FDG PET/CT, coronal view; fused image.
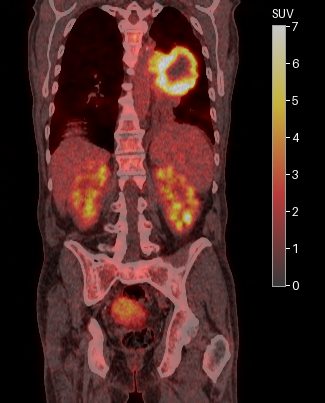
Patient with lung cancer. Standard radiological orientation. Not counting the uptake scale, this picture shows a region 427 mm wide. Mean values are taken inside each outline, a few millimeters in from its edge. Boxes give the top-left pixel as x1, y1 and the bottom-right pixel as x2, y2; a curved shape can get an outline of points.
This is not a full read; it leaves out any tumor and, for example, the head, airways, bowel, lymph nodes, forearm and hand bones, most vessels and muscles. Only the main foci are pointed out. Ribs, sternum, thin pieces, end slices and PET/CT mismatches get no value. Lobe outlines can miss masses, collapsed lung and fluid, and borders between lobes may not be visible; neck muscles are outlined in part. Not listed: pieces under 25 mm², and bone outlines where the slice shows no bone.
The plane lies in the back part of the trunk.
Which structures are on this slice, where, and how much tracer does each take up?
Structures:
Urinary bladder: x1=118 y1=315 x2=130 y2=323
Left kidney: x1=152 y1=169 x2=198 y2=231; SUVmean 3.4
Right kidney: x1=67 y1=167 x2=109 y2=230; SUVmean 3.0
Liver: x1=51 y1=137 x2=109 y2=216; SUVmean 1.7
Left lower lobe: x1=173 y1=101 x2=213 y2=143; SUVmean 0.9
Right lower lobe: x1=49 y1=45 x2=122 y2=153; SUVmean 0.6
Left upper lobe: outline 163,7 173,7 190,24 191,33 201,43 209,67 205,75 207,81 206,104 205,102 200,104 192,102 185,107 182,113 177,111 178,103 180,105 186,97 194,94 199,85 202,74 200,56 190,44 184,44 183,42 170,42 166,48 156,46 155,37 150,35 150,28; SUVmean 0.6
Right upper lobe: x1=58 y1=7 x2=121 y2=83; SUVmean 0.5
Spleen: x1=149 y1=126 x2=212 y2=192; SUVmean 1.7
Aorta: x1=134 y1=45 x2=152 y2=121; SUVmean 1.7
Left deep back muscles: x1=137 y1=0 x2=153 y2=5
Right deep back muscles: x1=111 y1=0 x2=130 y2=6; SUVmean 0.7
Right gluteus maximus: x1=46 y1=285 x2=64 y2=342 and x1=57 y1=373 x2=71 y2=402; SUVmean 0.5
Left gluteus medius: x1=191 y1=247 x2=224 y2=331; SUVmean 0.6
Right gluteus medius: x1=58 y1=247 x2=81 y2=305; SUVmean 0.6
Left gluteus minimus: outline 191,300 206,317 209,322 209,329 205,329 203,327 202,322 192,308
Left psoas: x1=147 y1=172 x2=158 y2=226
Left iliacus: x1=170 y1=249 x2=186 y2=263
Right psoas: x1=107 y1=176 x2=114 y2=200
Left ilium, acetabulum and ischium: outline 199,238 206,238 210,245 204,246 198,253 184,281 185,301 197,323 190,332 188,342 183,344 180,349 180,359 177,365 168,376 161,378 157,367 163,359 167,330 175,308 174,302 165,295 171,275 170,266 174,268 184,266 190,247; SUVmean 1.3
Right ilium: outline 65,240 74,240 90,255 95,257 92,260 95,262 94,271 100,299 91,305 86,305 84,301 84,277 81,264 75,253 64,245; SUVmean 1.6
Right hip bone: x1=87 y1=317 x2=108 y2=376; SUVmean 1.4
Sacrum: x1=95 y1=253 x2=170 y2=297; SUVmean 1.7
Left femur: x1=202 y1=336 x2=229 y2=381 and x1=188 y1=326 x2=197 y2=338; SUVmean 0.8
Left scapula: outline 213,0 219,0 212,14 217,34 217,63 222,73 222,95 218,93 214,26 207,13 199,10 196,6 196,4 202,7 210,6; SUVmean 1.0
Right scapula: outline 48,0 52,0 52,3 57,11 66,11 73,4 75,5 67,14 59,18 54,24 48,49 49,68 47,77 47,95 44,96 42,93 42,88 48,70 47,51 49,36 55,21 54,11 49,5; SUVmean 0.9
Vertebrae (parts of 14 levels): x1=127 y1=2 x2=140 y2=10 and outline 120,9 129,11 126,20 130,24 136,24 137,22 141,21 141,27 125,27 125,19 120,14 and x1=137 y1=9 x2=149 y2=18 and x1=123 y1=30 x2=141 y2=46 and x1=123 y1=45 x2=139 y2=59 and x1=129 y1=58 x2=135 y2=65 and x1=128 y1=71 x2=132 y2=72 and x1=123 y1=101 x2=136 y2=117 and x1=117 y1=118 x2=140 y2=132 and x1=114 y1=135 x2=143 y2=153 and x1=116 y1=156 x2=144 y2=173 and x1=119 y1=176 x2=127 y2=188 and x1=134 y1=176 x2=144 y2=186 and x1=111 y1=193 x2=125 y2=215 and x1=137 y1=197 x2=146 y2=211 and x1=137 y1=216 x2=151 y2=233 and x1=104 y1=217 x2=126 y2=237 and x1=141 y1=232 x2=158 y2=252 and x1=98 y1=234 x2=125 y2=254; SUVmean 2.0
Right ribs: x1=103 y1=6 x2=114 y2=16 and x1=64 y1=21 x2=73 y2=36 and x1=119 y1=24 x2=120 y2=31 and x1=57 y1=47 x2=63 y2=59 and x1=54 y1=66 x2=59 y2=76 and x1=53 y1=82 x2=57 y2=93 and x1=49 y1=103 x2=53 y2=115 and x1=45 y1=126 x2=48 y2=138 and x1=46 y1=150 x2=48 y2=164 and x1=48 y1=178 x2=50 y2=190
Left ribs: x1=151 y1=4 x2=161 y2=16 and x1=192 y1=19 x2=201 y2=35 and x1=202 y1=47 x2=207 y2=57 and x1=206 y1=69 x2=210 y2=80 and x1=208 y1=88 x2=214 y2=100 and x1=210 y1=109 x2=215 y2=121 and x1=214 y1=131 x2=218 y2=143 and x1=215 y1=154 x2=218 y2=166 and x1=212 y1=182 x2=216 y2=192
On PET there is increased uptake at x1=128 y1=307 x2=130 y2=312, in or next to the urinary bladder (peak SUV 4.1 in this picture). On PET there is increased uptake at x1=158 y1=171 x2=163 y2=177, x1=170 y1=202 x2=191 y2=228 and x1=188 y1=187 x2=193 y2=203, in or next to the left kidney (highest among them: peak above SUV 7, the top of the scale). On PET there is increased uptake at x1=74 y1=191 x2=78 y2=196, x1=84 y1=191 x2=94 y2=215 and x1=97 y1=167 x2=104 y2=179, in or next to the right kidney (highest among them: peak SUV 5.5 in this picture).
Increased uptake in the chest, left of the midline, next to the left upper lobe and the aorta covers x1=149 y1=45 x2=198 y2=96 (peak above SUV 7, the top of the scale).